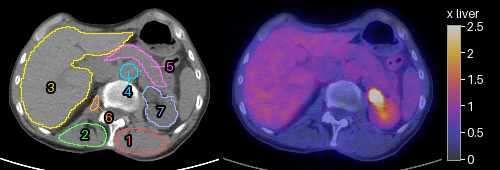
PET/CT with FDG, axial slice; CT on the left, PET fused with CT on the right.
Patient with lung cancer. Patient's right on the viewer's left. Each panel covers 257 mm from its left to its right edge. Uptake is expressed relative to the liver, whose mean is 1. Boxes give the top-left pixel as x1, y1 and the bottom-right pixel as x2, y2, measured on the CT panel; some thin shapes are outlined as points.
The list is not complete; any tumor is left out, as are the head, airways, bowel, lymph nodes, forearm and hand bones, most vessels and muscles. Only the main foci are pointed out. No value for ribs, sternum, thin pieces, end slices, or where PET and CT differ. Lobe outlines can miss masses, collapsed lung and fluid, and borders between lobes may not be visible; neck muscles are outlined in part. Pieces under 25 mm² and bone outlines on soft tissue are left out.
Abdominal level.
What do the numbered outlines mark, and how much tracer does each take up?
1: left deep back muscles, mean uptake 0.4 times the liver's
2: right deep back muscles, mean uptake 0.4 times the liver's
3: liver, here 1.0 times the whole liver's mean
4: aorta, mean uptake 0.9 times the liver's
5: pancreas, mean uptake 0.8 times the liver's
6: right psoas
7: left kidney, mean uptake 2.1 times the liver's
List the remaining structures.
Spleen: x1=179 y1=68 x2=196 y2=119; mean uptake 0.8 times the liver's
Stomach: x1=138 y1=20 x2=176 y2=55; mean uptake 0.3 times the liver's
Inferior vena cava: x1=94 y1=65 x2=114 y2=81; mean uptake 0.7 times the liver's
Left psoas: x1=136 y1=103 x2=141 y2=117
Vertebrae (parts of two levels): x1=104 y1=81 x2=137 y2=106 and x1=99 y1=112 x2=105 y2=120 and outline 106,116 113,121 120,119 123,121 123,125 119,126 114,131 111,145 107,143 110,138 110,127 103,121 103,118
Right ribs: x1=21 y1=54 x2=24 y2=62 and x1=15 y1=76 x2=19 y2=83 and x1=16 y1=103 x2=21 y2=113 and x1=39 y1=128 x2=49 y2=133
Left ribs: x1=178 y1=32 x2=182 y2=37 and x1=188 y1=51 x2=193 y2=59 and x1=196 y1=70 x2=200 y2=78 and x1=196 y1=96 x2=201 y2=108 and x1=175 y1=124 x2=184 y2=132
On PET there is increased uptake at x1=146 y1=89 x2=160 y2=108, in or next to the left kidney (peak over 2.5 x liver, where the scale ends).